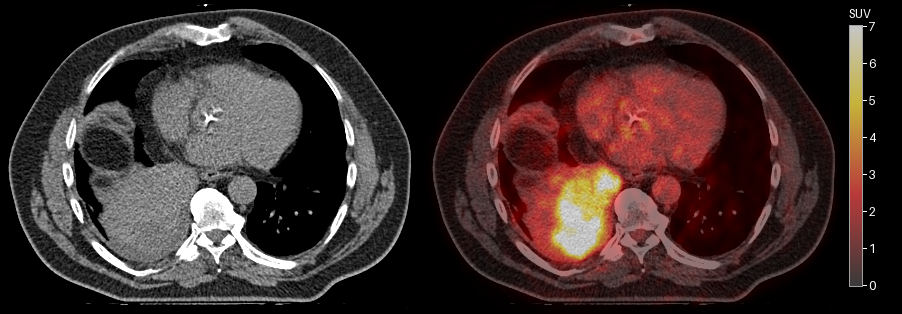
FDG PET/CT, axial view; left: CT; right: fused PET/CT.
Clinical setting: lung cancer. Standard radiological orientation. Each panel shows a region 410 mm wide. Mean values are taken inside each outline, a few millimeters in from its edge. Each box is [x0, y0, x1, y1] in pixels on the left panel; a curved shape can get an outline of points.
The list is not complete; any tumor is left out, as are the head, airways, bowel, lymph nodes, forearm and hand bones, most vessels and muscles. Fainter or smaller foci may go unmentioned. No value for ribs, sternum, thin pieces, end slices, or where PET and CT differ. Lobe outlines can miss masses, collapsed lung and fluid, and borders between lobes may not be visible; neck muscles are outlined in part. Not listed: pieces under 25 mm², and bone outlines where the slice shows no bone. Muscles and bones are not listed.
The slice passes through the chest.
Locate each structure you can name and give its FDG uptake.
On this slice:
Left lower lobe: [247, 154, 346, 256]
Right lower lobe: [81, 184, 97, 211]
Right middle lobe: [87, 60, 153, 110] and [75, 154, 88, 194] and [137, 144, 140, 158] and [137, 132, 140, 141]
Left upper lobe: outline 261,44 285,47 310,64 330,87 345,132 345,159 315,153 291,167 281,163 301,142 306,125 306,103 297,86 282,71 247,56 247,46; SUVmean 0.5
Myocardium: outline 263,78 285,78 296,86 302,98 302,120 290,147 273,162 260,165 250,160 250,154 266,151 283,136 291,119 291,97 280,86 269,85 239,108 221,103; SUVmean 1.5
Left atrium: [187, 128, 249, 167]; SUVmean 2.1
Right atrium: [150, 80, 194, 142]; SUVmean 2.1
Left ventricle: [215, 86, 291, 153]; SUVmean 2.0
Right ventricle: [186, 63, 265, 102]; SUVmean 1.7
Aorta: [227, 175, 256, 203]; SUVmean 2.0
An area of increased uptake lies in the chest, right of the midline, covering [127, 168, 196, 259]; peak above SUV 7, the top of the scale.